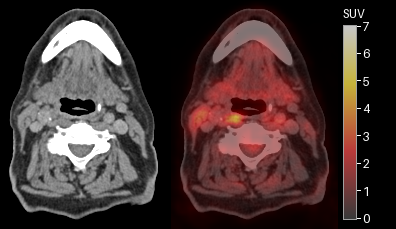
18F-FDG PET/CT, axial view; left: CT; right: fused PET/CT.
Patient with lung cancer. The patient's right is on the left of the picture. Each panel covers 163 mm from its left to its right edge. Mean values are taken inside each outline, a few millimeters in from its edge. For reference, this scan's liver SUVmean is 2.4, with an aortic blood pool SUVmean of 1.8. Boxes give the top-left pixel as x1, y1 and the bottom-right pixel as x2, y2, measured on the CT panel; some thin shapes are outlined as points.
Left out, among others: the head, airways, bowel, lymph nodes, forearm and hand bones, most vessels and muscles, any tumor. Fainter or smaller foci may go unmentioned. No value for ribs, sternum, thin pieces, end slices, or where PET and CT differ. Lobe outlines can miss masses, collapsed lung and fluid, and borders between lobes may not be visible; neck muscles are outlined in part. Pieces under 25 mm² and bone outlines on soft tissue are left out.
Level of the middle cervical spine.
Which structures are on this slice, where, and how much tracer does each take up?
Cervical vertebra, x1=49 y1=125 x2=111 y2=168, SUVmean about 1.3.
A focus of increased uptake lies at the level of the middle of the neck, right of the midline, next to the spine, at x1=57 y1=115 x2=69 y2=122; peak SUV 4.6 in this picture.